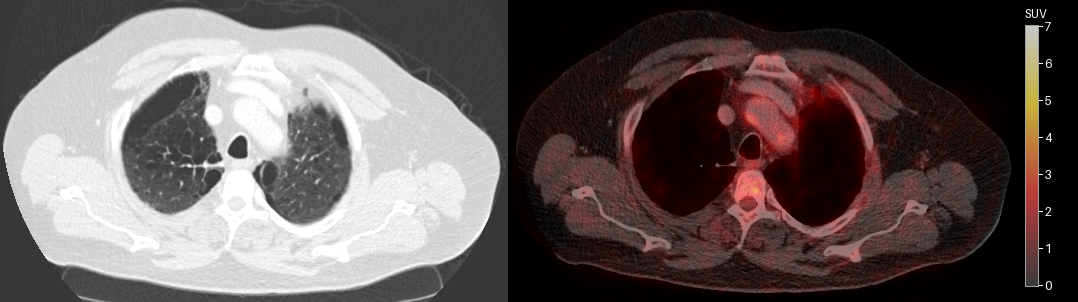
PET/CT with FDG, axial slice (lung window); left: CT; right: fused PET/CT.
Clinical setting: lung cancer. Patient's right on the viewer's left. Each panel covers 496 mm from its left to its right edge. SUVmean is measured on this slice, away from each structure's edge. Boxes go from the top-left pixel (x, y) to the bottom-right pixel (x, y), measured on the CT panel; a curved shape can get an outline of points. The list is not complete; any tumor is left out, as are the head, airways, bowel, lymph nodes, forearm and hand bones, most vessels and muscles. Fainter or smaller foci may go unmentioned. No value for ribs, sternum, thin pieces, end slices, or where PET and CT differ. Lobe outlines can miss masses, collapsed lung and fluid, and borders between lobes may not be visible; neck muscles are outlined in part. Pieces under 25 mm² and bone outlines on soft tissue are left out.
The slice passes through the chest.
| Structure | Location | Uptake |
|---|---|---|
| left upper lobe | (254, 101) to (351, 224) | SUVmean 0.4 |
| right upper lobe | (121, 72) to (216, 214) | SUVmean 0.4 |
| aorta | (237, 100) to (276, 142) | - |
| left deep back muscles | (238, 222) to (273, 251) | SUVmean 0.6 |
| right deep back muscles | (189, 217) to (228, 247) | SUVmean 0.9 |
| left scapula | outline (398, 200) (413, 205) (412, 212) (396, 212) (379, 230) (355, 238) (346, 248) (347, 260) (324, 253) (313, 254) (317, 246) (335, 245) (377, 229) | SUVmean 0.8 |
| right scapula | outline (72, 186) (80, 189) (95, 216) (136, 236) (151, 238) (157, 245) (133, 250) (133, 239) (128, 233) (92, 217) (80, 197) (65, 198) (60, 194) (61, 190) | SUVmean 0.9 |
| sternum | (236, 56) to (282, 79) | - |
| vertebra | outline (238, 171) (250, 175) (254, 210) (265, 211) (268, 217) (267, 221) (246, 217) (236, 226) (231, 237) (231, 225) (215, 209) (223, 205) (237, 212) (246, 207) (239, 194) (227, 201) (223, 199) (226, 178) | SUVmean 2.4 |
| right ribs | (167, 61) to (197, 77) and (112, 103) to (131, 150) | - |
| left ribs | outline (337, 97) (338, 100) (342, 101) (356, 126) (357, 134) (359, 135) (359, 150) (354, 145) (354, 138) (349, 130) (345, 115) (338, 104) and outline (256, 191) (277, 215) (297, 228) (316, 225) (344, 211) (325, 230) (301, 236) (277, 224) (268, 210) (255, 199) | - |